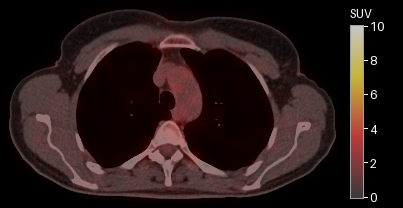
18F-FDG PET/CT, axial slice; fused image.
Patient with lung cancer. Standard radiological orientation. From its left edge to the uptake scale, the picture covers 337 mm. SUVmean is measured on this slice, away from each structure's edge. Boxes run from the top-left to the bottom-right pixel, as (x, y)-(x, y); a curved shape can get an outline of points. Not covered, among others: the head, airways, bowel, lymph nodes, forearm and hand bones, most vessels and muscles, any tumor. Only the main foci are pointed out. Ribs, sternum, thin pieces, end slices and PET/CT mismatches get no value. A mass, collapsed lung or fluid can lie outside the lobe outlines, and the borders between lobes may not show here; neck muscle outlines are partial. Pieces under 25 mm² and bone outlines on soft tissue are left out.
Chest.
| Structure | Location | Uptake |
|---|---|---|
| left upper lobe | (182, 50)-(271, 169) | SUVmean 0.4 |
| right upper lobe | (78, 44)-(169, 166) | SUVmean 0.4 |
| aorta | (172, 68)-(200, 114) | SUVmean 1.6 |
| left deep back muscles | (173, 165)-(200, 183) | SUVmean 0.8 |
| right deep back muscles | (135, 164)-(163, 183) | SUVmean 0.8 |
| left scapula | outline (300, 122) (308, 122) (309, 127) (298, 134) (294, 149) (264, 173) (258, 187) (245, 189) (244, 187) (253, 184) (267, 167) (289, 152) (294, 144) (296, 128) | - |
| right scapula | outline (38, 114) (49, 117) (50, 141) (61, 152) (67, 163) (83, 180) (94, 183) (96, 187) (81, 185) (72, 180) (72, 171) (61, 155) (50, 146) (47, 139) (48, 127) (36, 118) | - |
| sternum | (160, 34)-(195, 48) | - |
| vertebrae (parts of two levels) | (155, 121)-(183, 144) and (172, 150)-(181, 160) and (150, 152)-(163, 158) and (150, 156)-(175, 184) | - |
| right ribs | (84, 45)-(115, 81) and (76, 135)-(83, 151) and (124, 141)-(154, 168) and (87, 162)-(103, 172) | - |
| left ribs | (250, 65)-(268, 94) and (269, 128)-(275, 147) and (181, 143)-(223, 174) and (245, 161)-(260, 175) | - |